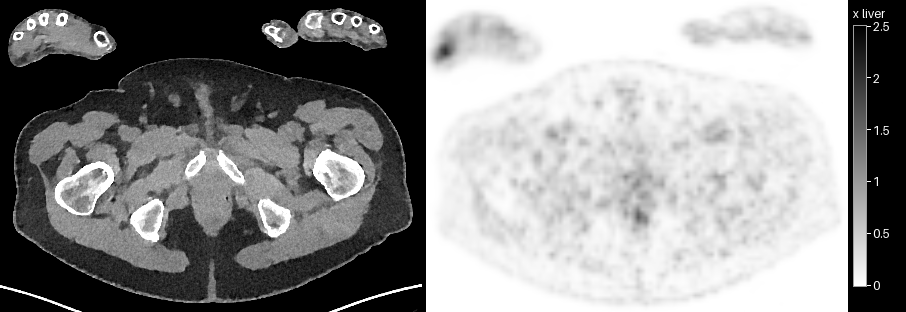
PET/CT with FDG, axial view; CT on the left, PET in inverted gray scale on the right.
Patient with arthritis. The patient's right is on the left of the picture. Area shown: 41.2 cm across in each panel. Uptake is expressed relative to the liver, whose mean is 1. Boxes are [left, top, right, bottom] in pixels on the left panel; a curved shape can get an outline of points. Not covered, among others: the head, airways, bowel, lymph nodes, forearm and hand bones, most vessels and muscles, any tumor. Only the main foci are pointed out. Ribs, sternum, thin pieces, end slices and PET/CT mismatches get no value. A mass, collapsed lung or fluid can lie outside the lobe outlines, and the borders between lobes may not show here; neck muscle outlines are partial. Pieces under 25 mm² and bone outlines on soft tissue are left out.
Pelvic level.
Structures:
Left gluteus maximus: [239, 202, 364, 268]; about 0.3 x liver
Right gluteus maximus: [53, 212, 186, 270]; about 0.3 x liver
Left iliopsoas muscle: [307, 142, 323, 157]
Right iliopsoas muscle: [90, 145, 112, 159]; about 0.3 x liver
Left ischium: [257, 199, 290, 236]; about 0.3 x liver
Left pubis: outline 220,151 244,176 250,187 248,195 232,183 220,166 217,160; about 0.4 x liver
Right ischium: [131, 200, 164, 241]; about 0.4 x liver
Right pubis: [183, 153, 204, 179]
Left femur: [314, 150, 363, 199]; about 0.3 x liver
Right femur: [56, 161, 113, 215]; about 0.2 x liver